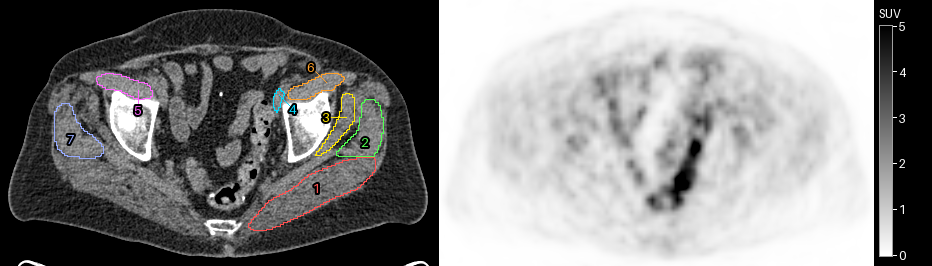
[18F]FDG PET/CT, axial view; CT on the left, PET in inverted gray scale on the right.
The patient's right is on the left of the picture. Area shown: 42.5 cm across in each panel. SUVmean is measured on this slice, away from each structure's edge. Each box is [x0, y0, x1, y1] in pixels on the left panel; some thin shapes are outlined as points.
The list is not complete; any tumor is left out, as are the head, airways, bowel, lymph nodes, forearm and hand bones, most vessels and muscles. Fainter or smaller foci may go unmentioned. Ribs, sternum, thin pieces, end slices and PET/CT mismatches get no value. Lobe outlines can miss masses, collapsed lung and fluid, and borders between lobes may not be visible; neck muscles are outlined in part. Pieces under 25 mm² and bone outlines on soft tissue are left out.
The slice passes through the pelvis.
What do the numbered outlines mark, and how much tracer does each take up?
1: left gluteus maximus, mean SUV 0.7
2: left gluteus medius, mean SUV 0.9
3: left gluteus minimus, mean SUV 0.8
4: left external iliac or femoral vein
5: right iliopsoas muscle, mean SUV 1.0
6: left iliopsoas muscle, mean SUV 0.9
7: right gluteus medius, mean SUV 0.9
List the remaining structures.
Left external iliac or femoral artery: [279, 80, 290, 92]
Right external iliac or femoral artery: [147, 76, 158, 85]
Right external iliac or femoral vein: [154, 79, 166, 104]
Right gluteus maximus: outline 65,156 100,162 147,183 183,208 195,220 197,229 178,232 71,184 61,170 61,159; mean SUV 0.7
Right gluteus minimus: outline 87,96 95,99 98,115 120,143 121,150 108,144 85,121 82,103; mean SUV 0.8
Left iliac bone and acetabulum: [282, 91, 329, 161]; mean SUV 1.5
Right iliac bone and acetabulum: [110, 91, 158, 159]; mean SUV 1.4
Coccyx or lowest sacrum: [205, 219, 240, 233]; mean SUV 0.7
Further areas of uptake in the abdomen or pelvis: [231, 140, 261, 203]; peak above the display maximum of SUV 5.